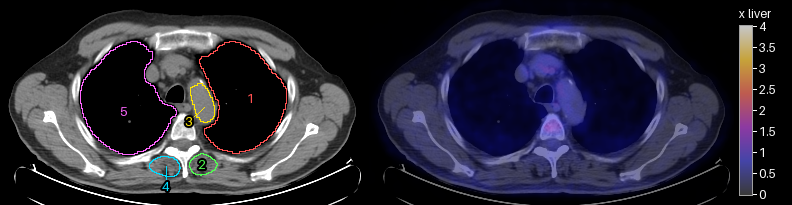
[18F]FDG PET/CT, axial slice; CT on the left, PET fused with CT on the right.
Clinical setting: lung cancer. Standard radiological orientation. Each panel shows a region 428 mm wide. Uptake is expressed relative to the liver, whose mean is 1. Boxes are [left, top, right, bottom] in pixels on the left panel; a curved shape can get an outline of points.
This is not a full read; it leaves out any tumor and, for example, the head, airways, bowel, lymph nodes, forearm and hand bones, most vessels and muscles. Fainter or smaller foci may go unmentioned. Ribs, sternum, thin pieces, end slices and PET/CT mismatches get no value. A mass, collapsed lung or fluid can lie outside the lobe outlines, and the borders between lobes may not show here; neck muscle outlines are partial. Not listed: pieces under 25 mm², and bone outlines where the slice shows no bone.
The slice passes through the chest.
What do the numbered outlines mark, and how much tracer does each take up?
1: left upper lobe, mean uptake 0.3 times the liver's
2: left deep back muscles, mean uptake 0.3 times the liver's
3: aorta
4: right deep back muscles, mean uptake 0.3 times the liver's
5: right upper lobe, mean uptake 0.3 times the liver's
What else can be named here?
Left scapula: outline 309,123 316,125 317,131 301,140 291,155 273,168 271,178 253,179 251,177 252,172 269,168 285,158 300,141
Right scapula: outline 47,111 54,113 64,138 90,163 104,170 102,175 84,170 85,162 80,154 63,140 54,123 44,121
Sternum: [155, 29, 212, 49]
Vertebrae (parts of two levels): [171, 119, 195, 139] and outline 197,146 198,150 186,161 186,176 183,176 181,162 175,156 165,152 165,150 173,151 175,149 186,152 and [168, 147, 174, 150]; mean uptake 1.1 times the liver's
Right ribs: [94, 46, 110, 62] and [73, 77, 79, 100] and [78, 121, 95, 148] and [126, 146, 163, 162]
Left ribs: [260, 51, 274, 69] and [287, 80, 294, 100] and [272, 115, 290, 143] and [230, 158, 242, 160]